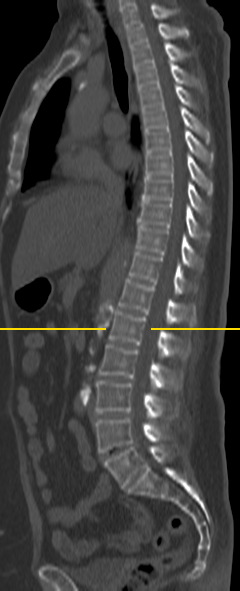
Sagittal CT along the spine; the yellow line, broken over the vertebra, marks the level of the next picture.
The slice is at L2.
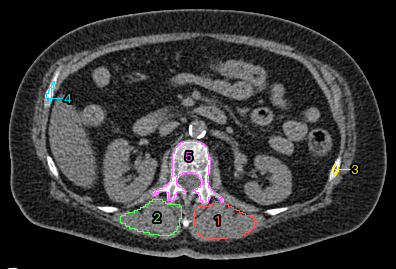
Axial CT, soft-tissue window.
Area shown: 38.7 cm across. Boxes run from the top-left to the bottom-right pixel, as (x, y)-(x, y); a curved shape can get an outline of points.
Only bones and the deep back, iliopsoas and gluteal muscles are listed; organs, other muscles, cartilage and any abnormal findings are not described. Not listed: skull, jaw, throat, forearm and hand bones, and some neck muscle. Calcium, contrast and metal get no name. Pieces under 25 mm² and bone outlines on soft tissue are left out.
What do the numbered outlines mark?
1: left deep back muscles
2: right deep back muscles
3: left 11th rib
4: right 10th rib
5: L2 vertebra
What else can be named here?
Left 12th rib: (268, 207)-(287, 214)
Right 11th rib: (48, 156)-(56, 174)
Right 12th rib: (98, 207)-(116, 211)
Left psoas: (214, 169)-(217, 181)
Right psoas: (162, 158)-(167, 180)